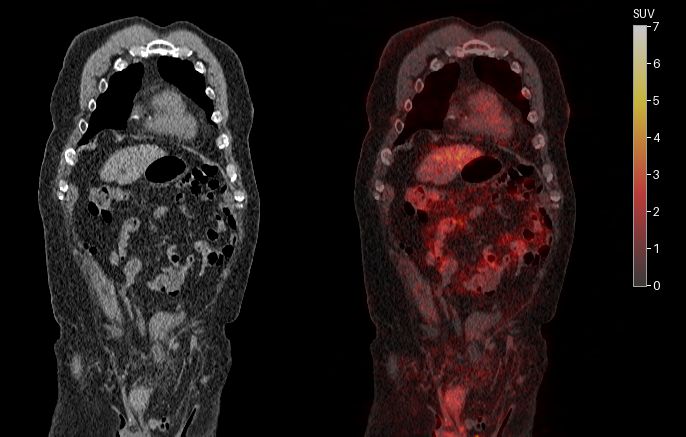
FDG PET/CT, coronal slice; left: CT; right: fused PET/CT.
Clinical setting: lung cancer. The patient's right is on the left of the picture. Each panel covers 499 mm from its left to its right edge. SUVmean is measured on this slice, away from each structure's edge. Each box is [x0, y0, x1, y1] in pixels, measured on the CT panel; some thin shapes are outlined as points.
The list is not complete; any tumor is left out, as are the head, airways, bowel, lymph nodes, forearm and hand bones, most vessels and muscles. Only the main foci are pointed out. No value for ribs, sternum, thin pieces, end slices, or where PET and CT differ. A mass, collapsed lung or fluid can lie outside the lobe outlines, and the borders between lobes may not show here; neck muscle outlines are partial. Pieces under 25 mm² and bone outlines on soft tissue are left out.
The plane lies in the front part of the trunk.
Anatomy and uptake:
- Liver: [99, 144, 165, 183]; SUVmean about 2.3
- Right middle lobe: [80, 92, 133, 142]; SUVmean about 0.4
- Left upper lobe: outline 162,56 189,62 194,70 203,77 204,95 212,103 210,121 204,109 195,100 185,95 175,83 165,80 160,74 157,62; SUVmean about 0.3
- Right upper lobe: [107, 64, 142, 93]; SUVmean about 0.3
- Stomach: [143, 156, 187, 183]; SUVmean about 0.3
- Right ventricle: [145, 88, 196, 140]; SUVmean about 1.3
- Sternum: [144, 39, 174, 55]
- Right ribs: [115, 58, 121, 70] and [99, 79, 106, 89] and [89, 99, 95, 110] and [79, 120, 86, 130] and [65, 148, 74, 162]
- Left ribs: [197, 62, 204, 72] and [205, 88, 214, 97] and [211, 113, 220, 123] and [217, 133, 227, 147] and [230, 169, 235, 175]